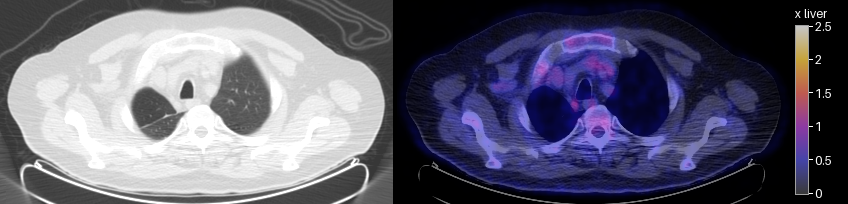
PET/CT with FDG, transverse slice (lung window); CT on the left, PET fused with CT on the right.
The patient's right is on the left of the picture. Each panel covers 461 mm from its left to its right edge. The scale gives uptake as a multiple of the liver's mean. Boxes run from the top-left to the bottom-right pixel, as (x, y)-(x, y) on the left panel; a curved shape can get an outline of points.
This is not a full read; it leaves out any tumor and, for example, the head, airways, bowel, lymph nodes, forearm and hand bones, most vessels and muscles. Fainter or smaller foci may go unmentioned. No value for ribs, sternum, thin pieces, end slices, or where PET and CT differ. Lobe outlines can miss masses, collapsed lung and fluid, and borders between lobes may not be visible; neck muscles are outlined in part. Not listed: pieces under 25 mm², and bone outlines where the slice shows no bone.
Lower neck and top of the chest.
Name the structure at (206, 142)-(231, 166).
Left paraspinal muscles, about 0.3 x liver.
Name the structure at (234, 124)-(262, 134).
Lower lobe of the left lung.
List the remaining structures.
Right ribs: (137, 62)-(149, 77) and (122, 106)-(132, 130) and outline (182, 120) (185, 122) (185, 129) (173, 135) (160, 151) (148, 152) (147, 146) (154, 145) (168, 138) (180, 125)
Left ribs: (270, 78)-(280, 111) and outline (216, 117) (225, 128) (235, 134) (248, 138) (262, 136) (265, 138) (258, 144) (244, 144) (242, 140) (225, 130) (216, 128)
Upper lobe of the right lung: (131, 88)-(183, 130); about 0.3 x liver
Right scapula: outline (69, 110) (76, 111) (83, 117) (88, 133) (93, 138) (106, 145) (112, 143) (136, 149) (139, 155) (114, 150) (99, 152) (97, 155) (103, 165) (90, 166) (90, 154) (81, 144) (76, 128) (64, 120); about 0.6 x liver
Upper lobe of the left lung: (210, 53)-(270, 130); about 0.2 x liver
Right paraspinal muscles: (169, 144)-(199, 166); about 0.4 x liver
Vertebrae (parts of two levels): (189, 106)-(209, 115) and outline (210, 116) (213, 119) (213, 129) (227, 136) (227, 140) (212, 139) (203, 151) (189, 140) (175, 143) (189, 131) (188, 122) (191, 119)
Sternum: (162, 33)-(219, 53)
Left scapula: outline (315, 116) (326, 117) (328, 123) (313, 130) (309, 143) (295, 158) (295, 168) (284, 167) (287, 157) (285, 152) (263, 152) (252, 156) (257, 148) (267, 144) (287, 145) (300, 140); about 0.4 x liver
Lower lobe of the right lung: (142, 122)-(175, 139)